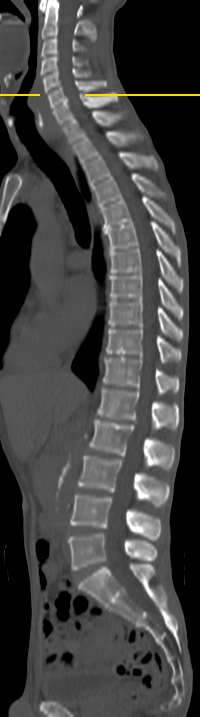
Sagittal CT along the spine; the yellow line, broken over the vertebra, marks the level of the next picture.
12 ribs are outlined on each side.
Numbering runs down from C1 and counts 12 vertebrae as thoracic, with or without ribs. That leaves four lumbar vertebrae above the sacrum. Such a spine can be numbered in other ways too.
The line runs through the body of C6.
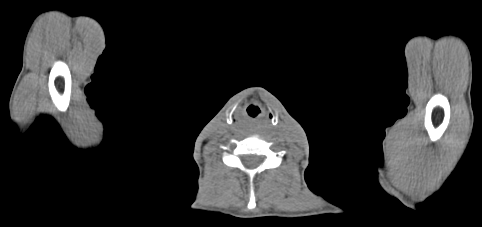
Transverse CT slice, soft-tissue window.
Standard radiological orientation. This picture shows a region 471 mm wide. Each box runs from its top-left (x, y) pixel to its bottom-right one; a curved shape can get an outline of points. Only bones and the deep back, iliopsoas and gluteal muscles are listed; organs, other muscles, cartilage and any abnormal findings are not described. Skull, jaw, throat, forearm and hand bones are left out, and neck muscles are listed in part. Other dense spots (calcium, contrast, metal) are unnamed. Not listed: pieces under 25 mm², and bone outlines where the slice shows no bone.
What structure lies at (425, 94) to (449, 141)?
Left humerus.
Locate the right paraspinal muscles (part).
At (218, 177) to (240, 199).
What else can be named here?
Left paraspinal muscles (part): (258, 180) to (279, 201)
Part of C7: (223, 152) to (240, 164) and (249, 192) to (254, 207) and (248, 169) to (257, 176)
C6: (232, 138) to (285, 171) and (224, 162) to (242, 168)
Right humerus: (49, 61) to (70, 111)